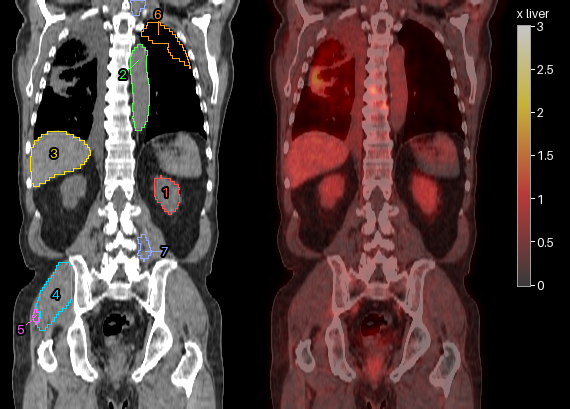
[18F]FDG PET/CT, coronal view; left: CT; right: fused PET/CT.
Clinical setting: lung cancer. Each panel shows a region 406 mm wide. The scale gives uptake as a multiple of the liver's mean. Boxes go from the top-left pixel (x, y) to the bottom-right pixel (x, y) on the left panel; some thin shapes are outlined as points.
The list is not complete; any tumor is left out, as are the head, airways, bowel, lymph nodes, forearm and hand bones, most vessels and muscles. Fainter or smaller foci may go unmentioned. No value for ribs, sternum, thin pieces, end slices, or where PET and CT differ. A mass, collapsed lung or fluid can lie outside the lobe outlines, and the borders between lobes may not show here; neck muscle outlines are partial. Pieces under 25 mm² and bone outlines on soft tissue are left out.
The plane lies in the back part of the trunk.
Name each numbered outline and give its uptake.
1: left kidney, about 1.0 x liver
2: aorta, about 0.7 x liver
3: liver, here 1.0 times the whole liver's mean
4: right gluteus medius, about 0.4 x liver
5: right gluteus maximus
6: upper lobe of the left lung, about 0.2 x liver
7: left paraspinal muscles, about 0.4 x liver
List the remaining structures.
Right kidney: (61, 175) to (86, 208); about 1.0 x liver
Lower lobe of the left lung: (141, 37) to (205, 139); about 0.2 x liver
Lower lobe of the right lung: (34, 87) to (91, 136) and (76, 100) to (80, 105); about 0.4 x liver
Spleen: (160, 131) to (200, 177); about 0.5 x liver
Right paraspinal muscles: (90, 234) to (107, 261) and (104, 0) to (121, 15); about 0.5 x liver
Left gluteus medius: (167, 269) to (205, 339); about 0.4 x liver
Left gluteus minimus: (171, 322) to (177, 330)
Left iliac bone, acetabulum and ischium: outline (162, 259) (173, 259) (176, 262) (176, 268) (168, 272) (164, 284) (163, 321) (170, 331) (172, 342) (167, 352) (161, 355) (156, 364) (153, 367) (149, 367) (148, 371) (136, 383) (135, 380) (132, 380) (132, 372) (143, 364) (147, 343) (155, 321) (154, 315) (147, 308) (150, 305) (152, 292) (152, 272) (157, 262) (161, 262); about 0.3 x liver
Right pelvic bone: (67, 256) to (96, 380); about 0.4 x liver
Sacrum: (88, 269) to (151, 308); about 0.4 x liver
Left femur: (172, 340) to (201, 399); about 0.2 x liver
Right femur: (38, 340) to (56, 374); about 0.2 x liver
Left scapula: outline (206, 12) (208, 12) (209, 16) (208, 27) (205, 31) (207, 49) (210, 55) (213, 56) (217, 75) (215, 102) (212, 102) (213, 84) (209, 74) (205, 37) (201, 28) (193, 24) (192, 21) (192, 19) (200, 19) (201, 16) (205, 16) and (212, 0) to (223, 5); about 0.3 x liver
Right scapula: outline (37, 0) (44, 0) (44, 5) (45, 6) (45, 8) (47, 9) (47, 11) (48, 12) (50, 12) (50, 15) (51, 16) (63, 16) (63, 18) (61, 18) (60, 19) (60, 21) (53, 21) (52, 22) (52, 24) (49, 24) (48, 25) (48, 27) (46, 27) (45, 28) (44, 33) (42, 34) (42, 36) (41, 37) (41, 43) (39, 47) (39, 55) (38, 56) (37, 61) (36, 62) (36, 65) (34, 66) (34, 68) (32, 69) (32, 71) (31, 72) (31, 83) (32, 84) (32, 93) (31, 93) (30, 94) (30, 96) (29, 96) (29, 94) (28, 93) (26, 93) (26, 87) (27, 86) (27, 84) (29, 83) (29, 81) (30, 80) (30, 75) (31, 74) (31, 69) (32, 68) (32, 66) (34, 65) (34, 62) (36, 61) (37, 56) (39, 52) (39, 47) (40, 46) (40, 37) (41, 36) (42, 31) (44, 30) (44, 28) (46, 24) (46, 19) (44, 18) (44, 16) (42, 15) (42, 12) (41, 11) (40, 6) (38, 5)
Vertebrae (parts of 17 levels): (122, 0) to (129, 8) and (103, 6) to (107, 11) and (143, 9) to (145, 15) and (113, 12) to (134, 21) and (113, 22) to (134, 40) and (111, 37) to (131, 55) and (111, 53) to (128, 68) and (113, 69) to (127, 80) and (111, 81) to (126, 96) and (111, 97) to (129, 111) and (110, 112) to (130, 127) and (107, 128) to (133, 143) and (105, 147) to (133, 161) and (105, 165) to (133, 183) and (105, 184) to (115, 199) and (122, 184) to (132, 199) and (98, 203) to (117, 233) and outline (126, 203) (129, 203) (130, 206) (138, 206) (140, 209) (138, 214) (129, 215) (126, 233) (120, 221) and (129, 222) to (135, 233) and (103, 225) to (108, 233) and (109, 231) to (131, 249) and (132, 240) to (136, 249) and (106, 244) to (108, 249) and outline (119, 250) (121, 250) (122, 255) (126, 256) (127, 259) (131, 259) (132, 256) (134, 256) (133, 264) (126, 264) (125, 261) (116, 261) (111, 268) (109, 256) (111, 259) (115, 259) (116, 256) (119, 255) and (102, 256) to (116, 274) and (125, 259) to (140, 274); about 0.6 x liver
Right ribs: (82, 9) to (97, 18) and (104, 22) to (111, 30) and (59, 28) to (67, 40) and (111, 34) to (112, 40) and (49, 47) to (54, 55) and (44, 62) to (49, 71) and (40, 78) to (44, 86) and (36, 94) to (40, 102) and (31, 112) to (35, 124) and (26, 140) to (29, 152) and (26, 178) to (30, 186) and (36, 212) to (39, 218)
Left ribs: (135, 22) to (143, 30) and (178, 31) to (185, 43) and (132, 34) to (134, 43) and (188, 50) to (193, 58) and (193, 69) to (197, 77) and (196, 84) to (200, 96) and (201, 103) to (205, 111) and (203, 122) to (208, 133) and (206, 150) to (211, 158) and (207, 181) to (211, 189) and (201, 209) to (204, 214)
There is a focus of increased uptake in the chest, right of the midline (up to 1.6 x liver), at (54, 69) to (62, 83).